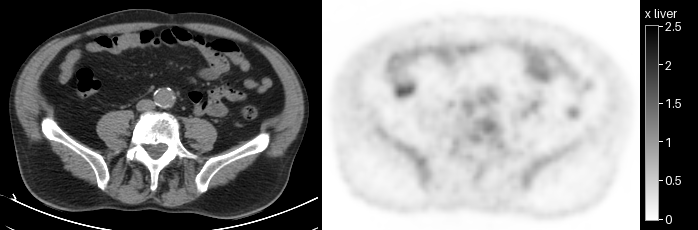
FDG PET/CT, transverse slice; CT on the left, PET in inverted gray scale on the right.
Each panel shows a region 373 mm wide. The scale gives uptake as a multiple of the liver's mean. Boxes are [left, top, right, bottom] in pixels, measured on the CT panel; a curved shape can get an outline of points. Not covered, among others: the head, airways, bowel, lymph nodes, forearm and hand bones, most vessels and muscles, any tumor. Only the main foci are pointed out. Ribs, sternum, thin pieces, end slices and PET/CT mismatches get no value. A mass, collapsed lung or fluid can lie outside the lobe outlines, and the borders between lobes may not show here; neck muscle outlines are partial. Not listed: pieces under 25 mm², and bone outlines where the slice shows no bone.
Lower abdomen, at the iliac crests.
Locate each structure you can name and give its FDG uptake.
Outlined structures:
- Aorta: [154, 88, 175, 107]; mean uptake 0.8 times the liver's
- Inferior vena cava: [136, 99, 153, 110]
- Left deep back muscles: [160, 171, 194, 204]; mean uptake 0.3 times the liver's
- Right deep back muscles: [110, 163, 148, 201]; mean uptake 0.3 times the liver's
- Left gluteus medius: [212, 161, 250, 184]; mean uptake 0.2 times the liver's
- Right gluteus medius: [51, 144, 93, 180]; mean uptake 0.3 times the liver's
- Left psoas: [184, 118, 214, 150]; mean uptake 0.3 times the liver's
- Right psoas: [99, 111, 131, 146]; mean uptake 0.3 times the liver's
- Left ilium: outline 260,135 268,137 264,149 222,166 211,176 206,189 199,190 196,178 210,159 233,152; mean uptake 0.6 times the liver's
- Right ilium: outline 46,119 53,121 74,142 102,158 108,174 103,189 98,185 93,168 81,155 44,133 42,123; mean uptake 0.7 times the liver's
- Vertebrae (parts of two levels): outline 163,113 173,117 180,143 196,157 175,154 159,170 156,187 151,189 150,170 136,154 139,147 155,161 169,146 164,142 136,142 132,138 141,119 and [127, 147, 139, 159]; mean uptake 0.8 times the liver's